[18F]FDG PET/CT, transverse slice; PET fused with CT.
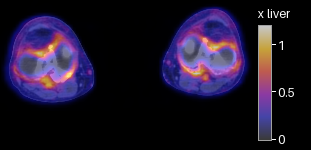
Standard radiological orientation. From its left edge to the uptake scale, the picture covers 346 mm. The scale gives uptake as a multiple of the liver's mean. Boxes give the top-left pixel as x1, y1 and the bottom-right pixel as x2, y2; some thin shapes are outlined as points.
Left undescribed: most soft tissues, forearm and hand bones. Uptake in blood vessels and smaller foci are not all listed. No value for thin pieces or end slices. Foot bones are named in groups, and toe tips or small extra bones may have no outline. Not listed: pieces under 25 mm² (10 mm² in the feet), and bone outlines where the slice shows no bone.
Level of the knees.
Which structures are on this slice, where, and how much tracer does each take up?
On this slice:
Left femur: x1=180 y1=35 x2=196 y2=55
Right femur: x1=59 y1=41 x2=73 y2=61
Left tibia: x1=179 y1=38 x2=235 y2=74; mean uptake 0.2 times the liver's outside the foci
Right tibia: x1=20 y1=45 x2=74 y2=82; mean uptake 0.2 times the liver's away from the foci
There is a focus of increased uptake in the left knee region, next to the left tibia (peak above 1.2 times the liver's mean, the top of the scale), at x1=191 y1=69 x2=204 y2=75. There is a focus of increased uptake at the edge of the left tibia (peak uptake 1.1 times the liver's mean), at x1=209 y1=42 x2=226 y2=49. Focal uptake in the right knee region, next to the right tibia, at x1=34 y1=51 x2=45 y2=56: peak uptake 1.1 times the liver's mean. Focal uptake in the right tibia, at x1=65 y1=72 x2=71 y2=77: peak uptake 1.1 times the liver's mean. Focal uptake at the edge of the right tibia, at x1=48 y1=40 x2=57 y2=50: peak uptake 1.0 times the liver's mean. There is a focus of increased uptake in the right knee region, next to the right tibia (peak uptake 1.0 times the liver's mean), at x1=41 y1=77 x2=52 y2=86. Blood vessels and other physiologic uptake can look like this, as can disease.